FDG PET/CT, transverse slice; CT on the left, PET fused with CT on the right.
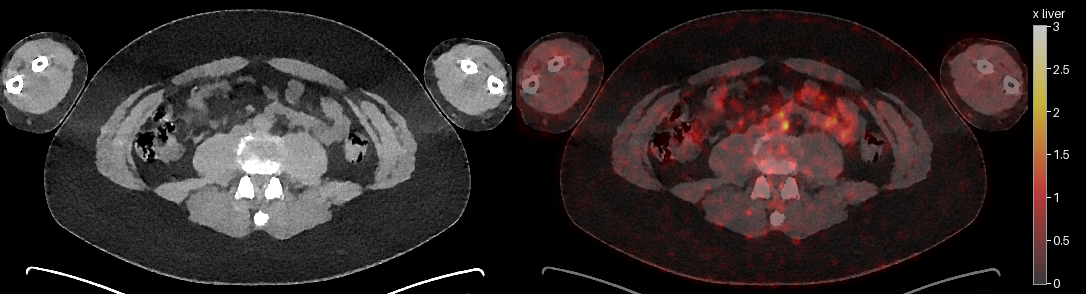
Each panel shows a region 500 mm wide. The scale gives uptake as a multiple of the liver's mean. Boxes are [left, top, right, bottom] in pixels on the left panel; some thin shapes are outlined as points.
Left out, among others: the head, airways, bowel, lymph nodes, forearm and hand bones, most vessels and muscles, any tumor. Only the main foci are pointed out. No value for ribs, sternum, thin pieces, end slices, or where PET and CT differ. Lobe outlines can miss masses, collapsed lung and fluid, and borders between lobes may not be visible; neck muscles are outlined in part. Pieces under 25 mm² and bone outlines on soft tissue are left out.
Abdominal level.
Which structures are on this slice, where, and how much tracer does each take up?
| Structure | Location | Uptake |
|---|---|---|
| aorta | [256, 116, 271, 129] | - |
| left deep back muscles | [269, 189, 328, 236] | mean uptake 0.2 times the liver's |
| right deep back muscles | [189, 192, 251, 234] | mean uptake 0.2 times the liver's |
| left psoas | [288, 134, 323, 179] | mean uptake 0.3 times the liver's |
| right psoas | [194, 134, 233, 177] | mean uptake 0.3 times the liver's |
| vertebrae (parts of two levels) | [235, 134, 281, 173] and [269, 137, 277, 143] and [235, 176, 249, 198] and [270, 177, 283, 198] and [242, 183, 252, 196] and [265, 185, 275, 198] and [253, 214, 266, 224] | - |